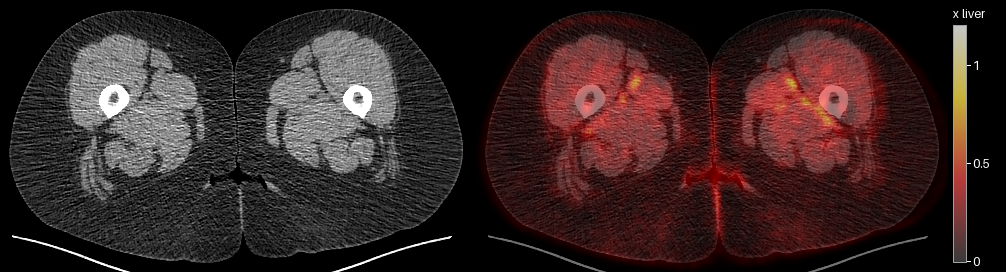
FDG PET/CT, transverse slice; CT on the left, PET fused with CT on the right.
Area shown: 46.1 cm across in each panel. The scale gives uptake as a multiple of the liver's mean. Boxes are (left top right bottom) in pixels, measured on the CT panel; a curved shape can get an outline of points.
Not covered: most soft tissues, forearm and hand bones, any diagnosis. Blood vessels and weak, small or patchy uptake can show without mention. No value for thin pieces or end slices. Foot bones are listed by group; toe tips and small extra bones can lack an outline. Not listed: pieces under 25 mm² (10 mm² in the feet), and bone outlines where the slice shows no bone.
Thighs.
Left femur, (343 84 372 116), about 0.3 x liver. The right femur is at (99 84 129 117), about 0.2 x liver.